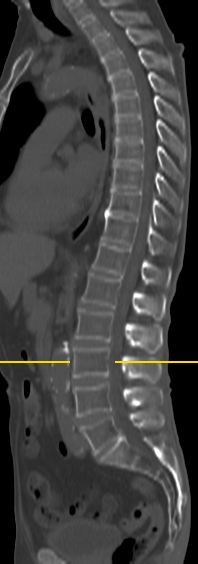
The yellow line on this side view shows where the following axial slice lies.
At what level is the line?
The line crosses the L3 vertebral body.
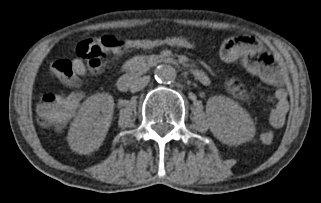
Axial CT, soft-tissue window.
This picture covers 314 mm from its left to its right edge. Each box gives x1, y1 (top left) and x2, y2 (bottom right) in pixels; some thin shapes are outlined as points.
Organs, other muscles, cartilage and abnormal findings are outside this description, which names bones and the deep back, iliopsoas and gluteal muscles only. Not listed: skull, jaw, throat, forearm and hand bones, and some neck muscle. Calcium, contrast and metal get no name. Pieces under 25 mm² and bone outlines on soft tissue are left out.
[{"structure": "L3 vertebra", "location": "outline 158,87 179,93 183,101 183,126 202,138 167,140 163,144 162,175 158,174 158,142 154,138 138,138 131,132 121,134 140,126 144,99 147,93"}, {"structure": "left deep back muscles", "location": "x1=167 y1=144 x2=223 y2=183"}, {"structure": "right deep back muscles", "location": "x1=97 y1=142 x2=157 y2=183"}, {"structure": "left psoas", "location": "x1=190 y1=98 x2=206 y2=131"}, {"structure": "right psoas", "location": "x1=118 y1=99 x2=134 y2=126"}]